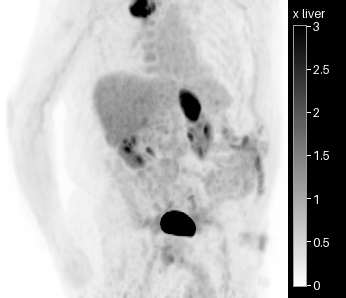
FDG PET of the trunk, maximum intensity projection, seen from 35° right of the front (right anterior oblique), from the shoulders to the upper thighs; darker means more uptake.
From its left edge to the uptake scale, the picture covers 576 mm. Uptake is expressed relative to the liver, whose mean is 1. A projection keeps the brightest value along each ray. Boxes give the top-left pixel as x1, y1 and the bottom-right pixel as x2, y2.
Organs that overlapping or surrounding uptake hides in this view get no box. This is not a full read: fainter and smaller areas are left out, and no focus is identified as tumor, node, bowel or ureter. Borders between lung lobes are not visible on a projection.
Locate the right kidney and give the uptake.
At x1=115 y1=135 x2=154 y2=175; peak above the display maximum of 3 x liver.
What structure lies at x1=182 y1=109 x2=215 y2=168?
Left kidney, up to 2.9 x liver.
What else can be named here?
Liver: x1=92 y1=74 x2=203 y2=153; around 1.1 on the scale as projected
Bladder: x1=158 y1=209 x2=197 y2=238; peak above the display maximum of 3 x liver
Increased uptake in the right lung field, in or next to the upper lobe of the right lung covers x1=128 y1=0 x2=156 y2=23 (peak above the display maximum of 3 x liver).
Further areas of uptake project over the abdomen or pelvis at x1=178 y1=89 x2=201 y2=123; peak above the display maximum of 3 x liver.